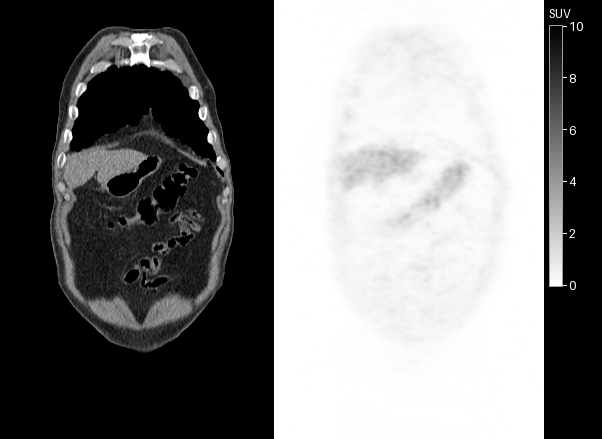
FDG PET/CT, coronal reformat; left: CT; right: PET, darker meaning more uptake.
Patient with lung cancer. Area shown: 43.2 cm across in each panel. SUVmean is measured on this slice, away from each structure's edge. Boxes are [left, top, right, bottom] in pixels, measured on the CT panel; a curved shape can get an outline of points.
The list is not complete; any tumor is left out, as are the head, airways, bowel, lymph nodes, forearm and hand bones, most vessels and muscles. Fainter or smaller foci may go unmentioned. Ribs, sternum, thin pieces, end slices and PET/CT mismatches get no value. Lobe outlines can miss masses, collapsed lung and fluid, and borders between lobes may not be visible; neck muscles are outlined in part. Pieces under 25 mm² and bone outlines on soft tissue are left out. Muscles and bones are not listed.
The plane lies in the front part of the trunk.
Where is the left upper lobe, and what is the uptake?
At [139, 66, 215, 160]; SUVmean about 0.2.
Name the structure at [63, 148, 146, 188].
Liver, SUVmean about 1.9.
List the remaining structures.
Right middle lobe: [70, 105, 146, 149]; SUVmean about 0.2
Stomach: [96, 156, 160, 196]; SUVmean about 0.5
Right upper lobe: [77, 66, 144, 106]; SUVmean about 0.3